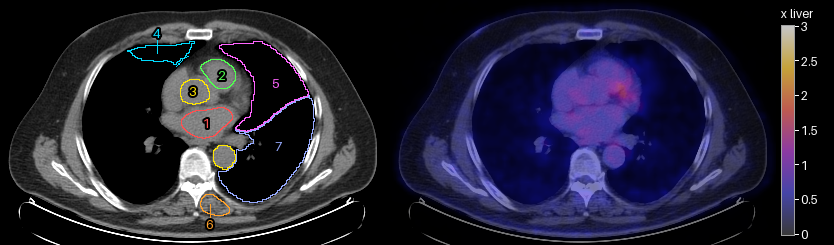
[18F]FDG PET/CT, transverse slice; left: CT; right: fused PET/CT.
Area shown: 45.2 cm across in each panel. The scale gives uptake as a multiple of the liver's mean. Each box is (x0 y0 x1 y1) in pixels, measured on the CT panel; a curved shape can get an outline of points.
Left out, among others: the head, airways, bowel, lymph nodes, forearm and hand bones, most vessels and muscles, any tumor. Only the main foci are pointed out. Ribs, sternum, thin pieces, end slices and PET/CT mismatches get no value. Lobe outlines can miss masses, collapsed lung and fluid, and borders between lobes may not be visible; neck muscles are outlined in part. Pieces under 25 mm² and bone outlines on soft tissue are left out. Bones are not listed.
The slice passes through the chest.
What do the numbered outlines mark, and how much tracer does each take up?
1: left atrium, mean uptake 0.7 times the liver's
2: right ventricular outflow tract at its junction with the pulmonary artery, mean uptake 0.8 times the liver's
3: aorta, mean uptake 0.8 times the liver's
4: right upper lobe
5: left upper lobe, mean uptake 0.2 times the liver's
6: left deep back muscles, mean uptake 0.4 times the liver's
7: left lower lobe, mean uptake 0.3 times the liver's
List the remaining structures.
Right lower lobe: (84 121 186 203); mean uptake 0.3 times the liver's
Right middle lobe: (84 52 176 133) and (187 41 203 55); mean uptake 0.3 times the liver's
Right atrium: (162 71 182 105); mean uptake 0.7 times the liver's
Right deep back muscles: (166 194 192 214); mean uptake 0.4 times the liver's